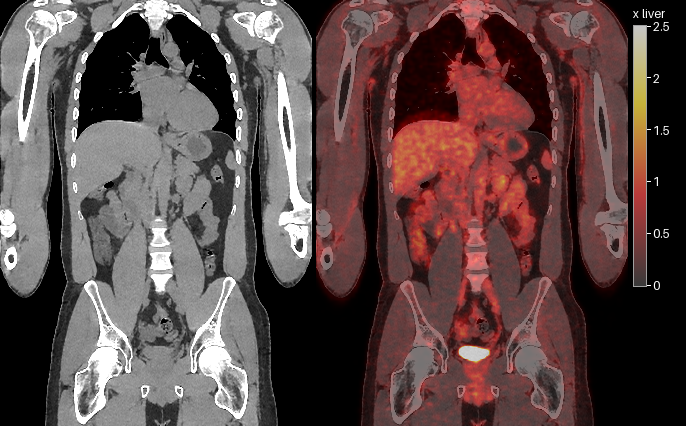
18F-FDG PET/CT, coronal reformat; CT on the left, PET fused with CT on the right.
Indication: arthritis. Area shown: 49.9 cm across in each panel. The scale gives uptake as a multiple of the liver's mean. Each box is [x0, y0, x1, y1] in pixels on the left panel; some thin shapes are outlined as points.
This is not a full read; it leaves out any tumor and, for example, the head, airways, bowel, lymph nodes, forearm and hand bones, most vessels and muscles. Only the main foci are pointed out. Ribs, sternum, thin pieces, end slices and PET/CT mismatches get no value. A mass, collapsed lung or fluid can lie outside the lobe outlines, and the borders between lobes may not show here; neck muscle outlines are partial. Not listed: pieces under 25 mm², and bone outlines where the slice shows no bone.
The plane lies in the middle of the trunk.
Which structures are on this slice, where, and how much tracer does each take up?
| Structure | Location | Uptake |
|---|---|---|
| urinary bladder | [143, 345, 172, 359] | peak above 2.5 times the liver's mean, the top of the scale |
| liver | [76, 120, 145, 198] and [154, 134, 160, 161] | mean uptake on this slice 1.0 times the whole liver's mean |
| left lower lobe | [213, 127, 235, 138] | - |
| right lower lobe | [77, 90, 140, 134] | mean uptake 0.3 times the liver's |
| right middle lobe | [81, 79, 139, 104] | mean uptake 0.2 times the liver's |
| left upper lobe | [168, 14, 235, 129] | mean uptake 0.2 times the liver's |
| right upper lobe | [81, 12, 148, 83] | mean uptake 0.2 times the liver's |
| pancreas | [175, 155, 198, 173] and [130, 175, 142, 198] | mean uptake 0.7 times the liver's |
| spleen | [225, 150, 234, 168] | mean uptake 0.7 times the liver's |
| stomach | [170, 131, 211, 160] | mean uptake 0.6 times the liver's |
| myocardium | outline 188,87 203,92 217,110 217,123 211,128 201,130 176,129 169,124 168,115 182,126 204,126 212,120 212,111 201,96 198,94 182,94 182,91 | mean uptake 0.5 times the liver's |
| left atrium | [143, 76, 180, 114] | mean uptake 0.8 times the liver's |
| right atrium | [143, 105, 158, 116] | - |
| left ventricle | [171, 95, 212, 125] | mean uptake 0.7 times the liver's |
| aorta | [157, 154, 171, 216] and [164, 42, 178, 55] | mean uptake 0.8 times the liver's |
| left iliac vein | outline 169,279 174,282 182,302 182,309 184,310 182,315 179,313 165,285 | mean uptake 0.8 times the liver's |
| right iliac vein | [141, 277, 150, 301] | - |
| inferior vena cava | [140, 114, 159, 224] | mean uptake 0.9 times the liver's |
| portal and splenic vein | [127, 161, 139, 166] | - |
| pulmonary artery | [136, 65, 163, 78] and [171, 59, 182, 71] | mean uptake 0.8 times the liver's |
| left gluteus medius | [229, 289, 253, 361] | mean uptake 0.3 times the liver's |
| right gluteus medius | [61, 292, 88, 373] | mean uptake 0.3 times the liver's |
| left gluteus minimus | outline 225,309 228,311 229,335 240,357 239,363 230,354 221,333 220,321 | mean uptake 0.4 times the liver's |
| right gluteus minimus | [79, 301, 98, 363] | mean uptake 0.3 times the liver's |
| left iliopsoas | [171, 222, 221, 326] | mean uptake 0.2 times the liver's |
| right iliopsoas | [97, 225, 144, 331] | mean uptake 0.2 times the liver's |
| left ilium and acetabulum | outline 227,276 233,277 235,284 221,310 219,333 223,341 223,348 210,348 202,355 197,355 196,369 192,371 190,369 190,349 196,330 215,309 222,293 222,284 | mean uptake 0.2 times the liver's |
| left inferior pubic (ischiopubic) ramus | [174, 384, 182, 396] | - |
| right ilium and acetabulum | outline 88,280 94,281 108,318 125,334 132,355 129,360 130,370 127,373 124,369 126,361 120,355 115,354 113,351 101,350 96,344 100,329 93,300 84,288 84,284 | mean uptake 0.3 times the liver's |
| right inferior pubic (ischiopubic) ramus | [140, 384, 148, 396] | - |
| right clavicle | [54, 0, 70, 3] | - |
| left femur | [199, 346, 247, 418] | mean uptake 0.1 times the liver's |
| right femur | [74, 347, 120, 423] | mean uptake 0.1 times the liver's |
| left humerus | outline 278,66 281,67 284,75 291,112 291,126 293,127 295,142 296,185 301,198 311,202 311,219 303,224 295,223 294,221 280,224 278,221 278,217 283,210 292,209 285,151 283,150 280,125 278,124 and [255, 7, 282, 43] | mean uptake 0.1 times the liver's |
| right humerus | [18, 7, 56, 141] and [0, 209, 13, 224] | mean uptake 0.1 times the liver's |
| left scapula | [234, 10, 256, 35] and [261, 0, 275, 6] | mean uptake 0.3 times the liver's |
| right scapula | [54, 7, 75, 30] and [34, 0, 47, 6] | mean uptake 0.3 times the liver's |
| vertebrae (parts of five levels) | [144, 0, 167, 14] and [147, 16, 163, 26] and [151, 227, 167, 244] and [151, 251, 170, 268] and [152, 274, 170, 289] | mean uptake 0.7 times the liver's |
| right ribs | outline 136,2 142,2 142,8 127,10 119,23 114,28 112,28 112,24 115,23 119,16 and [94, 32, 102, 41] and [82, 52, 87, 63] and [76, 72, 81, 81] and [74, 89, 78, 99] and [73, 107, 78, 120] and [72, 129, 76, 141] and [71, 154, 74, 168] and [73, 182, 76, 193] and [77, 211, 82, 219] | - |
| left ribs | outline 170,4 176,4 183,10 189,12 189,14 194,19 199,21 199,25 188,18 184,11 169,10 168,7 and [211, 34, 217, 41] and [224, 54, 229, 64] and [230, 74, 234, 83] and [233, 91, 237, 101] and [236, 109, 241, 119] and [236, 127, 240, 140] and [236, 150, 240, 163] and [235, 176, 238, 186] and [230, 206, 234, 215] | - |